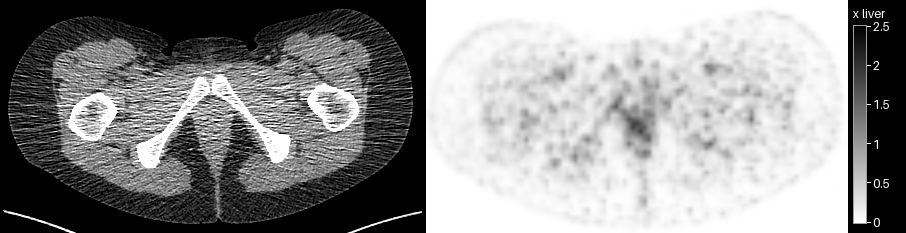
PET/CT with FDG, axial slice; left: CT; right: PET, darker meaning more uptake.
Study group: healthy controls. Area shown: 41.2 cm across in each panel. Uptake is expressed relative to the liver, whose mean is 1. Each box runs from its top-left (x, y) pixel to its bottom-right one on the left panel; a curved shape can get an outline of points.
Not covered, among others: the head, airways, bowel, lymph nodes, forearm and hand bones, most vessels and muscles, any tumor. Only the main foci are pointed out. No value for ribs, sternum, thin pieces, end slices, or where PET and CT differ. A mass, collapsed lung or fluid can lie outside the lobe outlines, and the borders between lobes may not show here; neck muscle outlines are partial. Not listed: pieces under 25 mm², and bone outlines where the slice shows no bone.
Pelvis.
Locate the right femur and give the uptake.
At (68, 92) to (116, 141); mean uptake 0.4 times the liver's.
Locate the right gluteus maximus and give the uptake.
At (64, 139) to (188, 193); mean uptake 0.2 times the liver's.
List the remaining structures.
Left ischium and pubic bone: outline (218, 72) (227, 77) (240, 101) (261, 126) (290, 137) (288, 152) (282, 161) (272, 162) (265, 142) (248, 120) (212, 91) (212, 79); mean uptake 0.7 times the liver's
Left femur: (307, 84) to (358, 131); mean uptake 0.4 times the liver's
Right ischium and pubic bone: outline (198, 76) (207, 79) (207, 93) (168, 134) (156, 165) (145, 167) (138, 161) (138, 143) (165, 130); mean uptake 0.8 times the liver's
Left gluteus maximus: (241, 132) to (359, 192); mean uptake 0.2 times the liver's
Left iliopsoas: (298, 72) to (316, 87)